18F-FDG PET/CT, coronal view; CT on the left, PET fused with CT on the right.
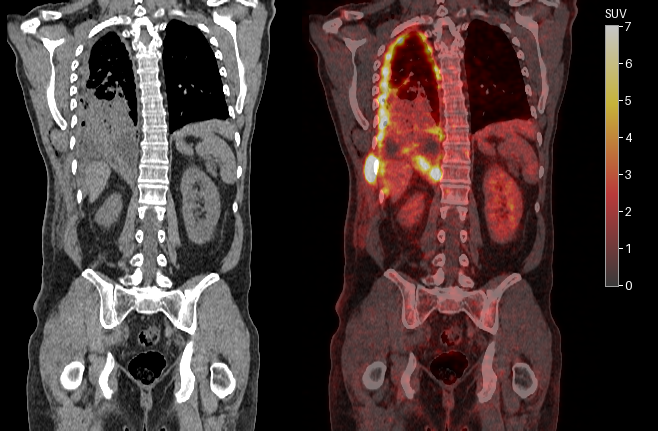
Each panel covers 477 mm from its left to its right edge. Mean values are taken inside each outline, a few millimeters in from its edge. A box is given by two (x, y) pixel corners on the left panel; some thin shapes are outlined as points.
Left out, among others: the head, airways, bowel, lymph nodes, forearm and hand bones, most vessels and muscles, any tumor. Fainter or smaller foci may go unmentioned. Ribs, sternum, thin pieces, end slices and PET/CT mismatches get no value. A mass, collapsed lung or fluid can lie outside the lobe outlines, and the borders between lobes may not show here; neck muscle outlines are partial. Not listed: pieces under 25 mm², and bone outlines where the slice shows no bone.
The plane lies in the back part of the trunk.
| Structure | Location | Uptake |
|---|---|---|
| left kidney | (180, 167)-(219, 243) | SUVmean 2.2 |
| right kidney | (96, 193)-(121, 226) | SUVmean 2.1 |
| liver | (84, 163)-(110, 201) and (183, 120)-(231, 140) | SUVmean 2.2 |
| left lower lobe | (162, 21)-(228, 132) | SUVmean 0.6 |
| right lower lobe | outline (131, 71) (136, 105) (134, 126) (129, 117) (129, 107) (125, 96) (118, 95) (118, 92) (120, 94) (123, 92) (119, 85) (117, 87) (118, 82) (116, 80) (114, 81) (114, 95) (110, 100) (96, 98) (93, 95) (96, 86) (111, 81) (114, 77) (128, 77) and (84, 101)-(87, 108) and (81, 122)-(84, 126) and (79, 86)-(81, 93) | SUVmean 1.4 |
| right upper lobe | (85, 32)-(130, 91) | SUVmean 1.1 outside the focus |
| pancreas | (206, 163)-(215, 175) | - |
| spleen | (173, 129)-(235, 183) | SUVmean 1.5 |
| left deep back muscles | (144, 0)-(160, 14) | SUVmean 0.5 |
| right deep back muscles | (112, 0)-(132, 16) | SUVmean 0.5 |
| left gluteus maximus | (206, 418)-(226, 430) | SUVmean 0.3 |
| right gluteus maximus | (56, 390)-(91, 430) and (42, 315)-(59, 366) | SUVmean 0.5 |
| left gluteus medius | (198, 279)-(246, 366) | SUVmean 0.5 |
| right gluteus medius | (53, 275)-(97, 363) | SUVmean 0.5 |
| left gluteus minimus | (203, 349)-(210, 355) | - |
| left psoas | (167, 199)-(179, 261) | SUVmean 0.7 |
| left iliopsoas | (188, 281)-(193, 286) | - |
| right psoas | (122, 191)-(136, 252) | SUVmean 0.9 |
| left ilium | outline (208, 274) (217, 274) (218, 278) (210, 286) (201, 290) (194, 305) (195, 325) (193, 333) (188, 333) (176, 327) (180, 321) (180, 313) (185, 301) (184, 290) (193, 289) | SUVmean 1.4 |
| left hip bone | (176, 343)-(193, 402) | SUVmean 1.1 |
| right ilium | outline (86, 268) (90, 268) (107, 283) (111, 283) (111, 310) (116, 322) (113, 327) (103, 327) (100, 321) (100, 292) (82, 274) | SUVmean 1.3 |
| right hip bone | (98, 352)-(114, 398) | SUVmean 0.8 |
| sacrum | (112, 285)-(183, 325) | SUVmean 1.1 |
| left clavicle | (208, 0)-(227, 6) | - |
| right clavicle | (42, 11)-(59, 20) | SUVmean 0.7 |
| left femur | (210, 362)-(234, 398) | SUVmean 0.3 |
| right femur | (60, 362)-(83, 389) | SUVmean 0.3 |
| left scapula | outline (214, 11) (220, 15) (230, 15) (235, 22) (235, 42) (238, 57) (243, 66) (245, 84) (243, 102) (238, 113) (235, 110) (235, 105) (239, 95) (240, 84) (234, 41) (230, 32) (217, 25) (214, 21) and (235, 0)-(255, 6) | SUVmean 0.8 |
| right scapula | outline (42, 37) (52, 37) (53, 39) (64, 37) (51, 56) (53, 98) (56, 110) (66, 124) (64, 128) (58, 125) (48, 104) (47, 88) (51, 78) (51, 64) (49, 52) (43, 44) and (21, 19)-(39, 33) | SUVmean 0.7 |
| vertebrae (parts of 18 levels) | (134, 0)-(141, 3) and (134, 6)-(144, 16) and (155, 9)-(163, 16) and (118, 15)-(130, 23) and (133, 17)-(151, 27) and (147, 24)-(158, 35) and (129, 28)-(139, 36) and (136, 36)-(157, 55) and (138, 56)-(158, 70) and (137, 71)-(158, 83) and (140, 84)-(160, 96) and (142, 99)-(163, 111) and (143, 112)-(165, 128) and (142, 129)-(167, 143) and (141, 146)-(167, 162) and (138, 165)-(167, 183) and (138, 184)-(167, 203) and (138, 206)-(144, 216) and (156, 206)-(164, 218) and (135, 230)-(142, 241) and (158, 230)-(164, 241) and (129, 253)-(142, 265) and (157, 255)-(165, 265) and (120, 268)-(141, 284) and (157, 272)-(171, 286) and (142, 287)-(156, 289) | SUVmean 1.7 |
| right ribs | outline (114, 17) (117, 17) (117, 23) (105, 25) (99, 31) (96, 31) (94, 35) (90, 36) (90, 32) (95, 26) (101, 22) (113, 19) and (123, 30)-(127, 36) and (133, 43)-(136, 51) and (76, 45)-(81, 55) and (71, 60)-(77, 70) and (71, 73)-(75, 81) and (70, 86)-(75, 95) and (71, 99)-(75, 110) and (71, 116)-(75, 126) and (70, 137)-(73, 149) and (72, 159)-(75, 173) and (78, 189)-(81, 201) | - |
| left ribs | (161, 22)-(164, 29) and (200, 24)-(206, 31) and (156, 37)-(160, 46) and (211, 37)-(216, 46) and (215, 51)-(221, 59) and (220, 67)-(225, 76) and (223, 84)-(227, 95) and (228, 107)-(233, 117) and (235, 133)-(238, 145) and (237, 167)-(240, 177) and (233, 202)-(236, 211) | - |
An area of increased uptake lies in the chest, right of the midline, next to the right upper lobe, covering (74, 34)-(106, 147); peak above SUV 7, the top of the scale. Increased uptake at the edge of the right upper lobe covers (114, 32)-(139, 80) (peak SUV 6.5 in this picture). There is a focus of increased uptake in the lower chest or upper abdomen, right of the midline, next to the spine (peak SUV 5.5 in this picture), at (126, 124)-(141, 140). Focal uptake in the lower chest or upper abdomen, right of the midline, at (101, 148)-(106, 151): peak SUV 4.9 in this picture. A focus of increased uptake lies in the chest, right of the midline, next to the right upper lobe and the right lower lobe, at (101, 81)-(104, 83); peak SUV 3.8 in this picture.
There is also increased uptake at (62, 154)-(82, 183), (111, 156)-(139, 181) and (80, 187)-(85, 192) (highest among them: peak above SUV 7, the top of the scale).